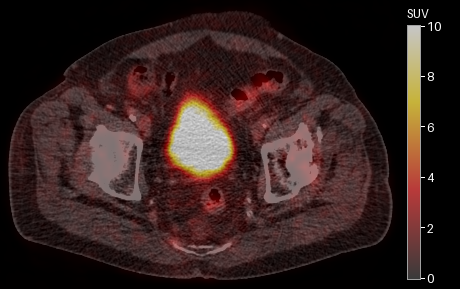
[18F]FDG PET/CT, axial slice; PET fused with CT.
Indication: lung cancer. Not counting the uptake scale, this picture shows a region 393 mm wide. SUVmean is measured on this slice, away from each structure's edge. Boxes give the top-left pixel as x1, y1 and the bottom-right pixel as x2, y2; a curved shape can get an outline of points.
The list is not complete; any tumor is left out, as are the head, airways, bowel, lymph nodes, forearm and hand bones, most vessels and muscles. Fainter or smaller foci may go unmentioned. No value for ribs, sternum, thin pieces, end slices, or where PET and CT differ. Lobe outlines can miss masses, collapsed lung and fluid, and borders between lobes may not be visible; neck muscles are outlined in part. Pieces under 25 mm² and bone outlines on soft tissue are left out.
Pelvic level.
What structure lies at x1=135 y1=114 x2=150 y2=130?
Right external iliac or femoral vein.
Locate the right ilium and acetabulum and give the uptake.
At x1=89 y1=125 x2=142 y2=200; SUVmean 0.6.
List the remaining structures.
Right gluteus minimus: outline 68,137 77,167 89,182 97,185 99,190 96,192 84,189 69,178 63,161 64,142; SUVmean 0.9
Sacrum: x1=173 y1=244 x2=229 y2=255
Left iliopsoas: x1=268 y1=100 x2=324 y2=136; SUVmean 0.8
Left hip bone: x1=261 y1=124 x2=317 y2=203; SUVmean 0.9
Left gluteus maximus: x1=223 y1=202 x2=359 y2=262; SUVmean 0.7
Right iliopsoas: x1=81 y1=99 x2=131 y2=130; SUVmean 0.7
Left external iliac or femoral vein: x1=251 y1=122 x2=264 y2=138
Urinary bladder: x1=170 y1=97 x2=233 y2=169; peak above SUV 10, the top of the scale
Right gluteus medius: x1=35 y1=133 x2=68 y2=195; SUVmean 0.7
Left gluteus minimus: outline 328,128 333,128 337,137 328,178 314,195 298,199 298,194 317,176; SUVmean 1.1
Right gluteus maximus: x1=41 y1=194 x2=176 y2=262; SUVmean 0.6
Left gluteus medius: x1=320 y1=126 x2=362 y2=204; SUVmean 0.9
Right femur: x1=98 y1=153 x2=104 y2=161
Right external iliac or femoral artery: x1=128 y1=108 x2=139 y2=119
Left external iliac or femoral artery: x1=261 y1=116 x2=271 y2=127